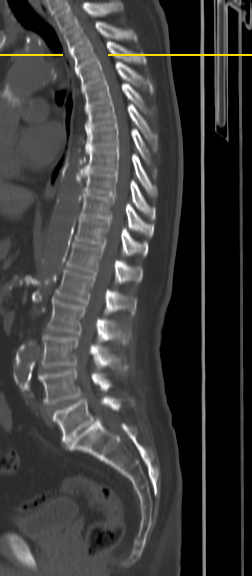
The yellow line on this side view shows where the following axial slice lies.
The line runs through the body of T3.
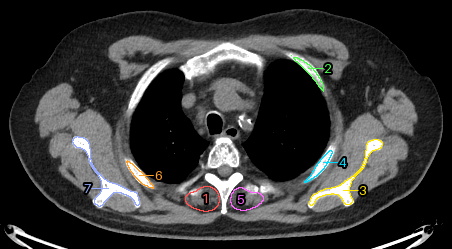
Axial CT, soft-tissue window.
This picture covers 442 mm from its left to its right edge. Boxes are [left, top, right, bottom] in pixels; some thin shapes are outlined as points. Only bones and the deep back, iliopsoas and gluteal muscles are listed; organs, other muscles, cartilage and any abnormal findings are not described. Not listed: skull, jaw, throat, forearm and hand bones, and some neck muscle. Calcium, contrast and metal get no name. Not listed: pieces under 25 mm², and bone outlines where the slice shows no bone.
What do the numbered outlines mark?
1: right deep back muscles
2: left 2nd rib
3: left scapula
4: left 3rd rib
5: left deep back muscles
6: right 3rd rib
7: right scapula
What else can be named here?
T3 vertebra: [208, 139, 239, 167] and outline 238,174 242,179 229,192 224,204 225,211 222,212 220,193 206,179 206,176 215,176 224,181
Part of T4: [247, 186, 256, 191]
Left 4th rib: [261, 186, 269, 190]
Right 2nd rib: outline 160,63 163,63 162,67 151,79 128,116 126,112 129,103 140,81 149,70
Sternum: [196, 43, 254, 73]